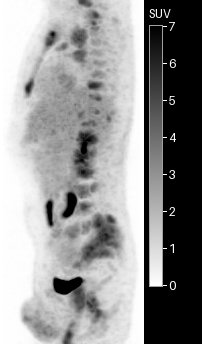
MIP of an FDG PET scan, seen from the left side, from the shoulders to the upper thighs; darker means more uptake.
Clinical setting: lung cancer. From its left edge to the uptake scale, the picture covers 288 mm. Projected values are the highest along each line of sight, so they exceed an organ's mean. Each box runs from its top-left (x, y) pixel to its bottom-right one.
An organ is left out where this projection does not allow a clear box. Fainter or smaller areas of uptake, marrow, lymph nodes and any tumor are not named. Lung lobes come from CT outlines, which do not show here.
Urinary bladder (51, 275) to (86, 296): peak over SUV 7, where the scale ends. Kidney region (68, 126) to (104, 182): peak over SUV 7, where the scale ends.
Focal uptake at the level of the abdomen, at (75, 130) to (98, 144): peak over SUV 7, where the scale ends. There is a focus of increased uptake at the level of the chest (peak SUV 6.8 in this picture), at (44, 29) to (58, 47). There is a focus of increased uptake at the level of the abdomen (peak SUV 6.8 in this picture), at (79, 168) to (93, 179). A focus of increased uptake lies at the level of the lower chest or upper abdomen, at (25, 80) to (33, 95); peak SUV 6.3 in this picture. There is a focus of increased uptake at the level of the abdomen (peak SUV 6.3 in this picture), at (73, 150) to (90, 160). Focal uptake at the level of the lower chest or upper abdomen, at (86, 79) to (101, 90): peak SUV 6.1 in this picture.
Further increased uptake at (61, 190) to (77, 218), (45, 199) to (54, 227) and (94, 308) to (101, 318) (brightest of these: peak over SUV 7, where the scale ends) lies outside the named organs, though on this projection it may overlap them.